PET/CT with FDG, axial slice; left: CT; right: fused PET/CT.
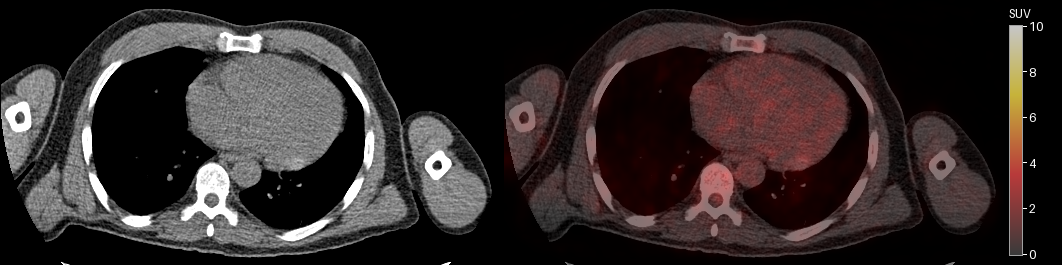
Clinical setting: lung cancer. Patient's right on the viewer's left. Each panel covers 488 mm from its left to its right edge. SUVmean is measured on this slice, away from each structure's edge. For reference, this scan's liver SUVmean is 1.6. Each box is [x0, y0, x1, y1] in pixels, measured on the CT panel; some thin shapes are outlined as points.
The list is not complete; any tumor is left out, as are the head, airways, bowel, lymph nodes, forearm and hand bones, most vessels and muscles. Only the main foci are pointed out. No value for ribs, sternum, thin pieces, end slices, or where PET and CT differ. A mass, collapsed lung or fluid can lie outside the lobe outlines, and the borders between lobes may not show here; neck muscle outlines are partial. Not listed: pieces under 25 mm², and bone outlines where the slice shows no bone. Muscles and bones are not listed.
Thoracic level.
The left lower lobe is at [240, 158, 357, 228], SUVmean about 0.6, well below the liver. Right lower lobe [92, 102, 213, 214]: SUVmean about 0.6, well below the liver. Right middle lobe, [97, 49, 203, 123], SUVmean about 0.4, well below the liver. Left upper lobe [323, 69, 364, 168]: SUVmean about 0.3, well below the liver. Myocardium, outline 308,78 323,79 337,90 342,101 342,121 327,151 316,160 297,168 281,168 271,160 271,155 280,158 303,155 324,137 334,109 331,96 320,86 306,86 279,103 260,109 253,117 251,107 281,85, SUVmean about 1.4, similar to the liver. The left atrium is at [217, 122, 270, 154], SUVmean about 1.1, below the liver. Right atrium [189, 72, 247, 135]: SUVmean about 1.2, below the liver. Left ventricle, [252, 87, 333, 157], SUVmean about 1.4, similar to the liver. The right ventricle is at [223, 55, 314, 108], SUVmean about 1.2, below the liver. The aorta is at [231, 159, 260, 188], SUVmean about 1.3, below the liver.